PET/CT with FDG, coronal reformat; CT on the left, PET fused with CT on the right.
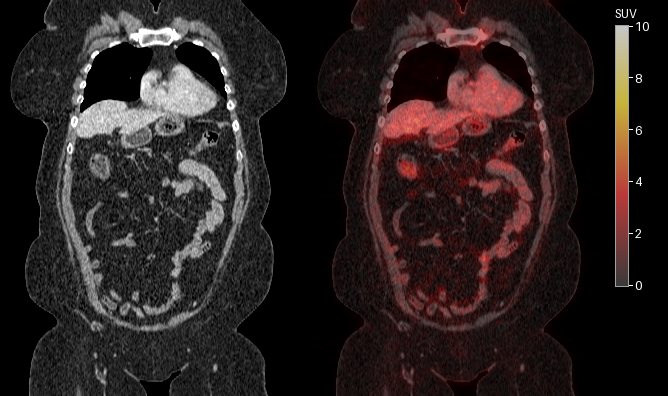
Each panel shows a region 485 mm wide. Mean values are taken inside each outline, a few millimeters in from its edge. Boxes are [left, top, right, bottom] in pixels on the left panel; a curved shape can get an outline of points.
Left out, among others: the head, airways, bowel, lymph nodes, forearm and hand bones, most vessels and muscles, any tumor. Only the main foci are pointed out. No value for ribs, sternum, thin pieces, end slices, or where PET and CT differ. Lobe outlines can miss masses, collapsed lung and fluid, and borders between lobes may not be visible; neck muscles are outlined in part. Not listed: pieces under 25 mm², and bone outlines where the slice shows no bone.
The plane lies in the front part of the trunk.
[{"structure": "liver", "location": "[76, 99, 168, 138]", "uptake": "SUVmean 3.1"}, {"structure": "right middle lobe", "location": "[80, 68, 143, 110]", "uptake": "SUVmean 0.4"}, {"structure": "left upper lobe", "location": "[176, 43, 225, 98]", "uptake": "SUVmean 0.3"}, {"structure": "right upper lobe", "location": "[92, 43, 150, 68]", "uptake": "SUVmean 0.3"}, {"structure": "stomach", "location": "[155, 114, 184, 136] and [121, 128, 151, 147]", "uptake": "SUVmean 2.4"}, {"structure": "myocardium", "location": "[190, 84, 215, 110]", "uptake": "SUVmean 2.8"}, {"structure": "right atrium", "location": "[139, 73, 158, 104]", "uptake": "SUVmean 2.0"}, {"structure": "right ventricle", "location": "[155, 66, 203, 115]", "uptake": "SUVmean 2.6"}, {"structure": "sternum", "location": "[140, 28, 172, 46]"}, {"structure": "right ribs", "location": "[109, 41, 118, 46] and [91, 51, 97, 57] and [84, 64, 90, 72] and [80, 83, 85, 87] and [77, 96, 83, 102] and [71, 116, 76, 127] and [66, 143, 71, 151]"}, {"structure": "left ribs", "location": "[193, 39, 203, 46] and [212, 53, 217, 59] and [220, 68, 225, 74] and [224, 84, 229, 93] and [227, 101, 234, 110] and [232, 120, 237, 130] and [237, 150, 241, 159]"}]